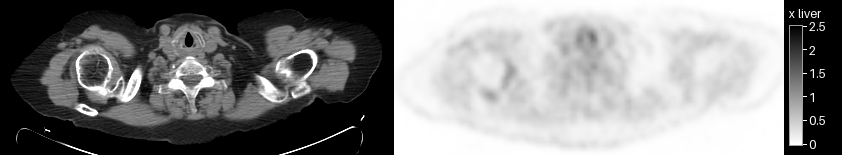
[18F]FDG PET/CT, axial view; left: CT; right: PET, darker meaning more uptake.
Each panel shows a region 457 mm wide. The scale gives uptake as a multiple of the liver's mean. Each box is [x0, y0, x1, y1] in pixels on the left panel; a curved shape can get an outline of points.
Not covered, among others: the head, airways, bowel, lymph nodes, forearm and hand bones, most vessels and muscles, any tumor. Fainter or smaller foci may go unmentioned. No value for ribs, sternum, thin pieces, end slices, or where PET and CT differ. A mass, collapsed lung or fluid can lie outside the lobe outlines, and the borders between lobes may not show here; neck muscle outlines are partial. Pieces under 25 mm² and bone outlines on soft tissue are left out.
Level of the thoracic inlet.
Structures:
- Left deep back muscles: [198, 92, 219, 113]
- Right deep back muscles: [165, 93, 185, 112]
- Left clavicle: [261, 79, 284, 99]
- Right clavicle: [117, 71, 139, 102]
- Left humerus: [277, 49, 317, 84]
- Right humerus: [75, 50, 112, 92]
- Left scapula: [291, 84, 307, 97]
- Right scapula: [96, 79, 124, 97] and [77, 104, 96, 115]
- Vertebrae (parts of two levels): outline 189,58 200,64 208,74 212,71 219,72 210,76 211,85 198,90 193,105 181,89 175,88 175,84 181,83 192,88 204,77 201,74 175,76 175,70 and [159, 80, 181, 93] and [212, 80, 226, 88]